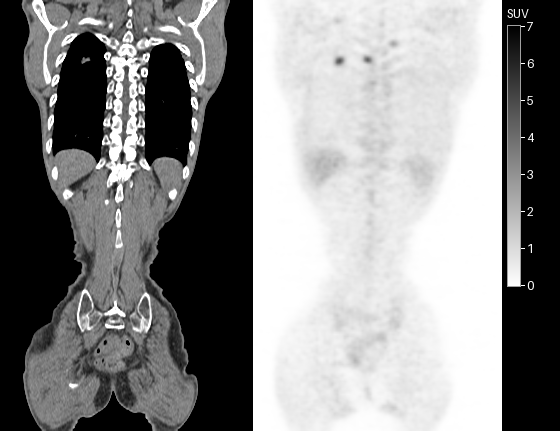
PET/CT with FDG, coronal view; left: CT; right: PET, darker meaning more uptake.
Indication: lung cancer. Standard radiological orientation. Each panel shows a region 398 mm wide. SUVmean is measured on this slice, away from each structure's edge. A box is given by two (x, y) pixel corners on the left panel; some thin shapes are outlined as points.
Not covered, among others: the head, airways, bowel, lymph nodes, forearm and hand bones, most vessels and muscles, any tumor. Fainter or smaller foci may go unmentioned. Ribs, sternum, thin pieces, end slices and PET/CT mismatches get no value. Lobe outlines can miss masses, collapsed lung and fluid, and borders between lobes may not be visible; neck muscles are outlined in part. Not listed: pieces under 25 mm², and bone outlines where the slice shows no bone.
The plane lies in the back part of the trunk.
[{"structure": "liver", "location": "(56, 150)-(94, 186)", "uptake": "SUVmean about 1.7"}, {"structure": "left lower lobe", "location": "(144, 49)-(191, 162)", "uptake": "SUVmean about 0.8, below the liver"}, {"structure": "right lower lobe", "location": "(52, 58)-(106, 160)", "uptake": "SUVmean about 0.7, below the liver"}, {"structure": "left upper lobe", "location": "outline (165, 41) (167, 43) (172, 43) (178, 49) (179, 53) (178, 51) (172, 50) (171, 48) (154, 48) (156, 45) (160, 45)"}, {"structure": "right upper lobe", "location": "(60, 32)-(105, 72)", "uptake": "SUVmean about 0.7, below the liver"}, {"structure": "spleen", "location": "(153, 157)-(181, 188)", "uptake": "SUVmean about 1.4, below the liver"}, {"structure": "left deep back muscles", "location": "(119, 174)-(161, 310) and (133, 2)-(150, 38)", "uptake": "SUVmean about 0.6"}, {"structure": "right deep back muscles", "location": "(74, 189)-(115, 310) and (106, 2)-(125, 36)", "uptake": "SUVmean about 0.6"}, {"structure": "left gluteus maximus", "location": "(131, 302)-(191, 417)", "uptake": "SUVmean about 0.6"}, {"structure": "right gluteus maximus", "location": "(29, 300)-(95, 423)", "uptake": "SUVmean about 0.5"}, {"structure": "left ilium", "location": "(137, 292)-(151, 331)", "uptake": "SUVmean about 1.0"}, {"structure": "right ilium", "location": "(76, 289)-(92, 329)", "uptake": "SUVmean about 0.9"}, {"structure": "right ischium", "location": "(69, 382)-(77, 387)"}, {"structure": "sacrum", "location": "(87, 302)-(124, 329) and (129, 313)-(142, 331)", "uptake": "SUVmean about 1.0"}, {"structure": "left scapula", "location": "outline (203, 0) (216, 1) (197, 26) (197, 33) (202, 39) (204, 56) (203, 80) (201, 83) (197, 83) (195, 77) (201, 72) (203, 65) (201, 43) (194, 35) (192, 28) (189, 25) (182, 25) (178, 19) (186, 24) (194, 21) (200, 12)", "uptake": "SUVmean about 0.7"}, {"structure": "right scapula", "location": "outline (33, 0) (41, 0) (45, 16) (52, 26) (62, 26) (66, 22) (62, 29) (56, 29) (51, 34) (48, 41) (45, 54) (45, 65) (50, 75) (48, 83) (43, 74) (44, 49) (48, 40) (48, 32) (32, 6)", "uptake": "SUVmean about 0.7"}, {"structure": "vertebrae (parts of 15 levels)", "location": "(127, 0)-(131, 5) and (128, 9)-(131, 16) and (126, 19)-(131, 27) and (108, 22)-(112, 29) and (144, 28)-(147, 31) and (122, 32)-(133, 42) and (108, 37)-(147, 57) and (111, 56)-(143, 70) and (114, 69)-(122, 80) and (129, 69)-(138, 81) and (115, 84)-(121, 96) and (130, 84)-(136, 96) and (114, 101)-(120, 113) and (129, 105)-(135, 115) and (110, 116)-(120, 136) and (127, 118)-(135, 138) and (109, 135)-(119, 158) and (124, 137)-(135, 158) and (106, 156)-(138, 181) and (106, 174)-(112, 186) and (130, 182)-(131, 186) and (115, 186)-(122, 201) and (104, 199)-(107, 203) and (115, 210)-(119, 226) and (115, 230)-(121, 246)", "uptake": "SUVmean about 1.3"}, {"structure": "right ribs", "location": "(78, 19)-(104, 25) and (60, 34)-(75, 46) and (96, 34)-(108, 44) and (104, 52)-(109, 59) and (55, 54)-(64, 66) and (106, 66)-(112, 76) and (51, 75)-(58, 85) and (107, 81)-(113, 93) and (49, 94)-(56, 106) and (106, 97)-(112, 108) and (48, 116)-(52, 130) and (103, 116)-(109, 125) and (102, 135)-(108, 143) and (46, 141)-(50, 153) and (96, 159)-(104, 168) and (52, 167)-(56, 179) and (62, 191)-(70, 198)"}, {"structure": "left ribs", "location": "(158, 26)-(180, 35) and (148, 37)-(161, 46) and (178, 45)-(189, 55) and (142, 52)-(149, 61) and (186, 62)-(193, 72) and (140, 67)-(147, 76) and (190, 81)-(196, 91) and (137, 82)-(144, 95) and (191, 97)-(197, 110) and (138, 99)-(144, 110) and (192, 118)-(196, 132) and (137, 118)-(144, 126) and (137, 135)-(143, 145) and (189, 142)-(194, 156) and (140, 159)-(148, 170) and (184, 167)-(188, 177) and (170, 189)-(176, 200)"}]
There is a focus of increased uptake in the right lung field, in or next to the right upper lobe (peak SUV 4.6 in this picture), at (82, 58)-(89, 65).